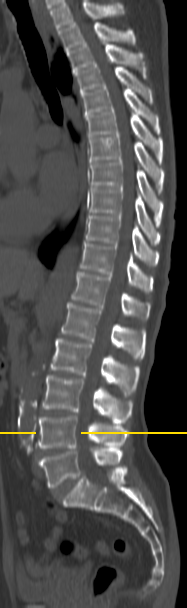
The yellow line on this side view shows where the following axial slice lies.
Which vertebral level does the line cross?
The line runs through the body of L4.
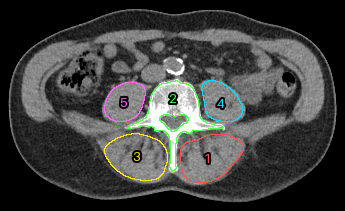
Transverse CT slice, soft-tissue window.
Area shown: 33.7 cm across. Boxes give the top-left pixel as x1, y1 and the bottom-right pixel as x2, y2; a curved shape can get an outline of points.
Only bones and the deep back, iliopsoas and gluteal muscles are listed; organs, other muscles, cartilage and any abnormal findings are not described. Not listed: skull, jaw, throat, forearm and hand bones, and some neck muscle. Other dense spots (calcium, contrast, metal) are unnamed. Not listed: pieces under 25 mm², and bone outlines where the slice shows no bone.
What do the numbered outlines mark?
1: left deep back muscles
2: L4 vertebra
3: right deep back muscles
4: left psoas
5: right psoas